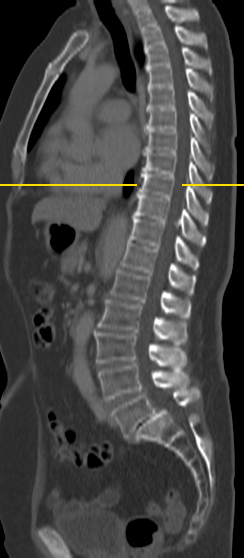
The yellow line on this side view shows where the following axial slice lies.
The line crosses the T9 vertebral body.
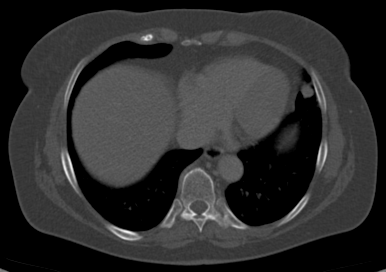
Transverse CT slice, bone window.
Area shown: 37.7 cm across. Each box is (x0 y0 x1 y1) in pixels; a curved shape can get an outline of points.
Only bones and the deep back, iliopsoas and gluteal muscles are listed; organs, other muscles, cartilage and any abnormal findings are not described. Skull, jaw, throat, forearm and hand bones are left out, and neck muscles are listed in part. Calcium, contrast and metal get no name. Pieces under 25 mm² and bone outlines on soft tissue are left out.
Part of T8: (186 217 208 230). T9 vertebra: (181 168 226 226). The left 6th rib is at (312 73 326 112). The left 7th rib is at (316 142 326 172). Left 8th rib at (278 196 308 226). Left 9th rib at (217 199 246 228). The right 6th rib is at (64 60 83 109). The right 7th rib is at outline 62,150 68,153 71,160 80,196 73,189 65,175 62,166. Right 8th rib at (107 225 141 239). Right 9th rib: (161 199 182 227). The left deep back muscles are at (204 222 241 241). Right deep back muscles at (159 222 195 241).